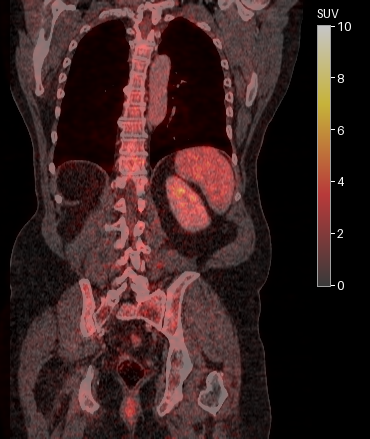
18F-FDG PET/CT, coronal slice; PET fused with CT.
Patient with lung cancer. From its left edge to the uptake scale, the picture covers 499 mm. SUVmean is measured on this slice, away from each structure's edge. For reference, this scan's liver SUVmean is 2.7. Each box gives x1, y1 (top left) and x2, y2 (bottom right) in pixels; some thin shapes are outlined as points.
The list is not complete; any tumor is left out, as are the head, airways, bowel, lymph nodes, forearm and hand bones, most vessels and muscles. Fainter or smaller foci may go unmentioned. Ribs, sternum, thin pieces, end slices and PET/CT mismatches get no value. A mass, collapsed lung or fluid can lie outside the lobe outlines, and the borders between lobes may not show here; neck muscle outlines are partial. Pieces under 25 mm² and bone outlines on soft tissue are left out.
The plane lies in the back part of the trunk.
Outlined structures:
- Left kidney: x1=166 y1=176 x2=209 y2=232; SUVmean 3.0, similar to the liver
- Left lower lobe: x1=151 y1=56 x2=231 y2=166 and x1=158 y1=49 x2=165 y2=53; SUVmean 0.7, well below the liver
- Right lower lobe: x1=53 y1=66 x2=128 y2=172; SUVmean 0.5, well below the liver
- Left upper lobe: x1=158 y1=19 x2=222 y2=82; SUVmean 0.5, well below the liver
- Right upper lobe: x1=68 y1=21 x2=124 y2=82; SUVmean 0.4, well below the liver
- Spleen: x1=174 y1=146 x2=234 y2=213; SUVmean 2.9, similar to the liver
- Aorta: x1=148 y1=54 x2=170 y2=127; SUVmean 1.8, below the liver
- Right deep back muscles: x1=86 y1=238 x2=118 y2=290 and x1=129 y1=0 x2=139 y2=5; SUVmean 0.9
- Left gluteus maximus: x1=216 y1=431 x2=224 y2=438
- Right gluteus maximus: x1=21 y1=311 x2=53 y2=438; SUVmean 0.6
- Left gluteus medius: x1=183 y1=280 x2=236 y2=369; SUVmean 0.8
- Right gluteus medius: x1=58 y1=283 x2=81 y2=337; SUVmean 0.7
- Left gluteus minimus: x1=191 y1=343 x2=205 y2=367; SUVmean 0.8
- Left psoas: x1=147 y1=203 x2=162 y2=243; SUVmean 1.4
- Left ilium, acetabulum and ischium: x1=157 y1=270 x2=199 y2=415; SUVmean 1.6
- Right ilium: x1=79 y1=278 x2=95 y2=337; SUVmean 2.3
- Right hip bone: x1=79 y1=366 x2=98 y2=414; SUVmean 1.4
- Sacrum: x1=116 y1=289 x2=165 y2=329 and x1=93 y1=296 x2=118 y2=331; SUVmean 2.2
- Left femur: x1=197 y1=371 x2=226 y2=415; SUVmean 0.6
- Left humerus: x1=241 y1=0 x2=267 y2=10; SUVmean 1.1
- Left scapula: x1=218 y1=0 x2=253 y2=22 and x1=246 y1=73 x2=256 y2=106; SUVmean 0.9
- Right scapula: outline 44,0 64,0 66,4 72,4 74,8 73,10 63,10 54,21 48,50 40,68 42,93 37,95 35,93 33,54 41,26 43,28 43,37 46,39 50,33 52,20 51,8 49,5 44,7; SUVmean 0.8
- Vertebrae (parts of 17 levels): x1=136 y1=0 x2=173 y2=14 and x1=124 y1=8 x2=142 y2=22 and x1=152 y1=15 x2=160 y2=23 and x1=134 y1=24 x2=154 y2=44 and x1=133 y1=45 x2=152 y2=61 and x1=130 y1=60 x2=148 y2=76 and x1=126 y1=75 x2=144 y2=91 and x1=124 y1=88 x2=144 y2=104 and x1=119 y1=107 x2=143 y2=119 and x1=117 y1=122 x2=146 y2=136 and x1=119 y1=139 x2=146 y2=153 and x1=118 y1=156 x2=145 y2=173 and x1=117 y1=176 x2=126 y2=187 and x1=132 y1=176 x2=146 y2=194 and x1=113 y1=199 x2=125 y2=211 and x1=138 y1=199 x2=143 y2=211 and outline 120,218 123,218 123,224 128,229 128,235 123,240 123,247 121,247 121,231 114,228 106,230 105,228 106,223 107,225 108,223 115,223 and x1=133 y1=221 x2=143 y2=234 and outline 138,238 140,238 144,246 148,246 149,252 139,251 138,267 132,264 129,256 126,257 126,262 119,264 118,259 121,258 124,251 129,248 133,251 136,250 and x1=113 y1=240 x2=118 y2=247 and x1=141 y1=261 x2=143 y2=269 and outline 127,266 136,276 142,276 142,284 140,286 136,286 135,281 128,275 120,282 115,280 115,278 118,278 124,273 and x1=130 y1=278 x2=147 y2=294 and x1=110 y1=283 x2=126 y2=295; SUVmean 2.5
- Right ribs: x1=99 y1=9 x2=125 y2=18 and x1=80 y1=26 x2=89 y2=33 and x1=127 y1=28 x2=133 y2=35 and x1=69 y1=41 x2=76 y2=52 and x1=129 y1=41 x2=133 y2=48 and x1=63 y1=58 x2=69 y2=67 and x1=59 y1=73 x2=64 y2=82 and x1=57 y1=88 x2=64 y2=98 and x1=55 y1=107 x2=59 y2=117 and x1=51 y1=131 x2=56 y2=142 and x1=49 y1=163 x2=53 y2=172 and x1=110 y1=182 x2=116 y2=187 and x1=55 y1=195 x2=61 y2=202
- Left ribs: x1=164 y1=15 x2=172 y2=20 and x1=197 y1=23 x2=209 y2=29 and x1=155 y1=30 x2=159 y2=37 and x1=213 y1=39 x2=220 y2=48 and x1=221 y1=60 x2=227 y2=68 and x1=224 y1=79 x2=229 y2=87 and x1=225 y1=92 x2=231 y2=102 and x1=226 y1=109 x2=231 y2=115 and x1=226 y1=126 x2=231 y2=136 and x1=232 y1=154 x2=236 y2=162 and x1=235 y1=191 x2=239 y2=200
On PET there is increased uptake at x1=171 y1=186 x2=184 y2=196, x1=180 y1=203 x2=184 y2=205 and x1=190 y1=195 x2=195 y2=200, in or next to the left kidney (highest among them: peak SUV 5.4 in this picture).